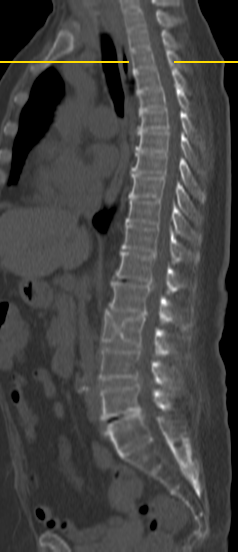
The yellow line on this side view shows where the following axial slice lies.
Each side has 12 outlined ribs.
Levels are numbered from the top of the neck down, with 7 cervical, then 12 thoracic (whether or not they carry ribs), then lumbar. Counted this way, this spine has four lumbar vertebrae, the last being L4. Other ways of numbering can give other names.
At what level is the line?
The slice is at T3.
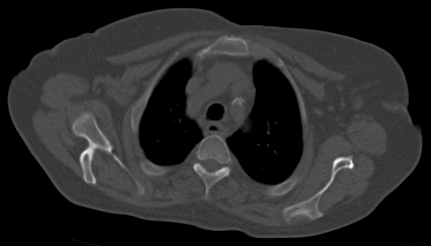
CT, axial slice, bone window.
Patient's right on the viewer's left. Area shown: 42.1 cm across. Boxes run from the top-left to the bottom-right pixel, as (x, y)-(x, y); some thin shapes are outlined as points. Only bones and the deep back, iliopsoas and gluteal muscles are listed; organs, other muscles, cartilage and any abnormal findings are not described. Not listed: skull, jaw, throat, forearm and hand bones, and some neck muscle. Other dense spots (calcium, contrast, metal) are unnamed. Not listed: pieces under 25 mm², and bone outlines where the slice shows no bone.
| Structure | Location |
|---|---|
| T3 vertebra | (197, 135)-(230, 162) and outline (194, 164) (200, 164) (203, 170) (209, 174) (220, 169) (228, 171) (228, 174) (212, 183) (206, 194) (206, 184) (194, 170) |
| left 2nd rib | outline (282, 61) (290, 70) (299, 88) (303, 111) (305, 112) (305, 123) (301, 117) (300, 103) (295, 90) (289, 78) (278, 66) |
| left 3rd rib | (268, 178)-(296, 194) |
| right 2nd rib | outline (151, 86) (150, 94) (146, 98) (136, 131) (134, 131) (131, 123) (132, 109) |
| right 3rd rib | (141, 161)-(166, 174) |
| sternum | (200, 35)-(247, 54) |
| left scapula | outline (338, 157) (350, 157) (353, 167) (339, 170) (320, 196) (317, 203) (320, 215) (314, 218) (297, 215) (288, 219) (285, 209) (321, 190) (329, 181) (333, 161) |
| right scapula | outline (82, 112) (93, 116) (111, 146) (111, 154) (120, 163) (111, 154) (98, 151) (91, 165) (96, 183) (87, 182) (83, 177) (80, 155) (87, 141) (72, 129) (73, 120) |
| left deep back muscles | (212, 183)-(245, 205) |
| right deep back muscles | (172, 174)-(202, 196) |